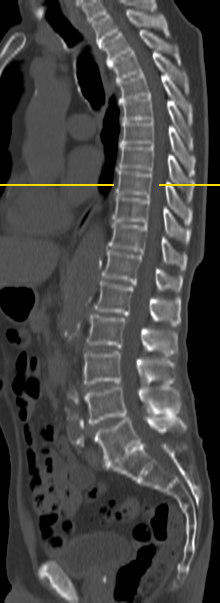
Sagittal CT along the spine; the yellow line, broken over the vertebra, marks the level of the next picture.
The slice is at T9.
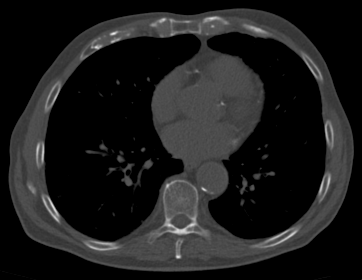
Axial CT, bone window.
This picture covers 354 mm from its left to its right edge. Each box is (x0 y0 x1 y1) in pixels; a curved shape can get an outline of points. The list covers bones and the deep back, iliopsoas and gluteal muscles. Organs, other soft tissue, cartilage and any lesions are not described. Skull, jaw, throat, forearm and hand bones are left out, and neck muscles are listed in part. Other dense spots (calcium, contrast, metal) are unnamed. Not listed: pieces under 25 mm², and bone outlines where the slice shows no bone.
Part of T8: (176 237 183 258). T9 vertebra: (148 180 209 242). The left 6th rib is at (303 54 322 82). Left 7th rib at (326 120 332 150). Left 8th rib: (318 172 329 202). The left 9th rib is at outline 296,226 297,230 289,238 277,244 268,247 250,247 278,236 281,232. Right 5th rib: (79 43 94 59). Right 6th rib: (44 82 60 111). The right 7th rib is at (36 142 43 168). Right 8th rib at (42 195 60 224). Right 9th rib at (85 240 123 250). Sternum at (169 19 203 35). Right scapula at (27 182 36 194). Left deep back muscles at (184 237 235 258). Right deep back muscles: (132 237 174 256).